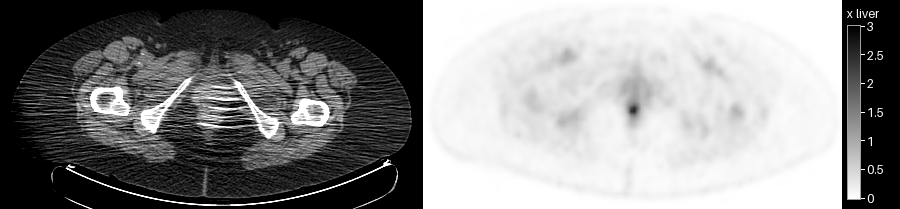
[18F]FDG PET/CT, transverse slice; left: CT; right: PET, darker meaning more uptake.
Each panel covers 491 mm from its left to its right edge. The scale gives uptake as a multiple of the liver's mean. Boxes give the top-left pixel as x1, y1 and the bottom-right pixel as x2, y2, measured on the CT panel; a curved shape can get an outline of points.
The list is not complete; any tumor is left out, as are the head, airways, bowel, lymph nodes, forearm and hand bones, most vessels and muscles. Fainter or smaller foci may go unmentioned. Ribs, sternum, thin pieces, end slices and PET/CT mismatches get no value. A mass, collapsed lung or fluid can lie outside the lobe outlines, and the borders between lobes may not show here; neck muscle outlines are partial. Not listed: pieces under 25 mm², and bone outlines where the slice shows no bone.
The slice passes through the pelvis.
The left gluteus maximus is at x1=244 y1=133 x2=330 y2=169, about 0.3 x liver. Right gluteus maximus x1=82 y1=117 x2=172 y2=160: about 0.3 x liver. Left iliopsoas muscle at x1=298 y1=86 x2=307 y2=97. Left ischiopubic ramus and ischium outline 234,81 242,86 256,107 277,120 277,129 270,137 260,131 255,118 234,87: about 0.5 x liver. Right ischiopubic ramus and ischium outline 188,78 191,78 190,82 164,111 155,131 146,129 141,122 141,113 165,101: about 0.7 x liver. Left femur, x1=292 y1=98 x2=329 y2=126, about 0.5 x liver. The right femur is at x1=90 y1=86 x2=128 y2=115, about 0.5 x liver.
Further areas of uptake in the abdomen or pelvis: x1=207 y1=106 x2=213 y2=113; up to 2.5 x liver.